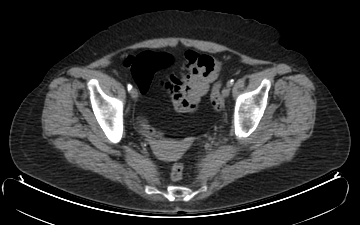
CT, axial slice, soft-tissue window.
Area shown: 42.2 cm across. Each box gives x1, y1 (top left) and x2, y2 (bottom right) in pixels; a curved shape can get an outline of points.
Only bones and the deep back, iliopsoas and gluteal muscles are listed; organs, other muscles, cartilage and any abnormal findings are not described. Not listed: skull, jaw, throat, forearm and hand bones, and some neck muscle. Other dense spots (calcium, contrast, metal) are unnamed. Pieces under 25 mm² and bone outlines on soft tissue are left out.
The slice passes through the pelvis.
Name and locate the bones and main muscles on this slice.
Labeled structures:
Left iliac bone and acetabulum: x1=235 y1=80 x2=270 y2=137
Right iliac bone: x1=88 y1=80 x2=122 y2=142
Sacrum: x1=145 y1=187 x2=205 y2=200
Left gluteus maximus: outline 296,137 301,138 301,143 292,157 249,173 224,187 214,187 216,178 222,172 253,151
Right gluteus maximus: outline 56,138 80,142 123,165 138,177 143,193 137,193 115,179 73,163 55,148 53,140
Left gluteus medius: x1=255 y1=85 x2=312 y2=145
Right gluteus medius: x1=44 y1=90 x2=85 y2=137
Left gluteus minimus: outline 279,81 286,86 281,103 268,125 257,132 273,98 275,84
Right gluteus minimus: outline 72,84 80,87 102,135 88,126 77,109 70,92
Left iliopsoas muscle: x1=232 y1=66 x2=281 y2=94
Right iliopsoas muscle: x1=80 y1=70 x2=123 y2=100